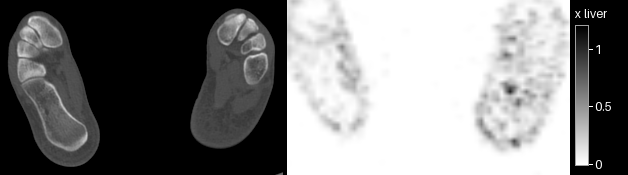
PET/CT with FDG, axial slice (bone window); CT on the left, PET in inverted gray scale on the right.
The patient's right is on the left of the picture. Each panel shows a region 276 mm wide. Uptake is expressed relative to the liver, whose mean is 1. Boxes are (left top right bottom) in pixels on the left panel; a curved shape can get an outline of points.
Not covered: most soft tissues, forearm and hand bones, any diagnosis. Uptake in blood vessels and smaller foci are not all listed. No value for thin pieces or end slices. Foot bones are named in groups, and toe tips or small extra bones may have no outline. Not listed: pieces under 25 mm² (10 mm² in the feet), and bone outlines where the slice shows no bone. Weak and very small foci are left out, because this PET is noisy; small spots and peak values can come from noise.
The slice passes through the ankles or feet.
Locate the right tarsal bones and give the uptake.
At (16 15 87 150); mean uptake 0.1 times the liver's.
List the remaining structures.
Left tarsal bones: (217 13 268 84); mean uptake 0.1 times the liver's